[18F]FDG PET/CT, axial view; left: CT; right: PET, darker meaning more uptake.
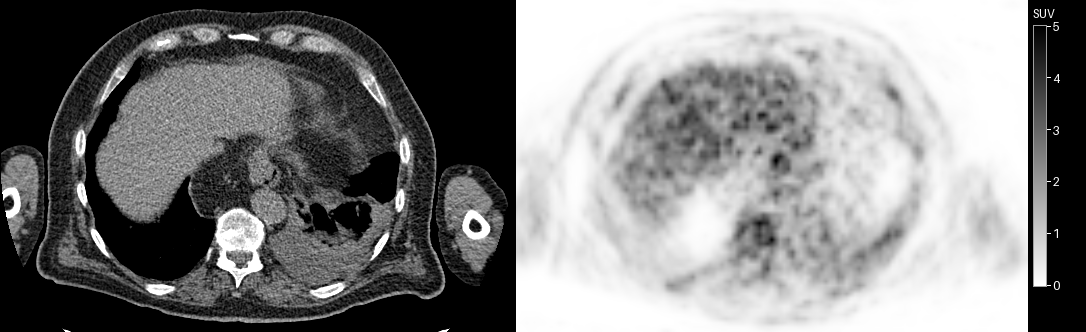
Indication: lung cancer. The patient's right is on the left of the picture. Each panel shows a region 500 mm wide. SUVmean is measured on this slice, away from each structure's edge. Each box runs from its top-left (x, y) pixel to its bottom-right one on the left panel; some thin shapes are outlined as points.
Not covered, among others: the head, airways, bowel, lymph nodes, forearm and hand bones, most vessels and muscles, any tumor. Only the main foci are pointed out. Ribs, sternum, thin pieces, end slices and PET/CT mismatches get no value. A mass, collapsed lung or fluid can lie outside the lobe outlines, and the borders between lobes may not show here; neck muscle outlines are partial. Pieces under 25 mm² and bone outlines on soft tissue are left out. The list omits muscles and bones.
Lower chest and upper abdomen.
Outlined structures:
Liver: (97, 63) to (288, 219); SUVmean 2.4
Left lower lobe: (345, 154) to (399, 203) and (309, 200) to (371, 239) and (297, 210) to (310, 222) and (303, 226) to (313, 232); SUVmean 0.3, well below the liver
Right lower lobe: outline (111, 104) (116, 104) (116, 113) (97, 143) (93, 168) (97, 185) (117, 211) (134, 223) (151, 223) (169, 208) (181, 184) (188, 178) (187, 194) (194, 211) (204, 220) (214, 223) (207, 250) (182, 276) (154, 279) (135, 273) (118, 260) (98, 231) (86, 191) (86, 146) (98, 118); SUVmean 0.5, well below the liver
Right middle lobe: outline (135, 63) (137, 63) (136, 80) (125, 90) (119, 102) (107, 105) (107, 98) (120, 85)
Stomach: (278, 123) to (291, 139)
Myocardium: (312, 112) to (333, 129)
Right ventricle: (309, 89) to (319, 97)
Aorta: (251, 189) to (287, 223); SUVmean 1.6, below the liver
Inferior vena cava: (197, 144) to (222, 159); SUVmean 2.5, similar to the liver